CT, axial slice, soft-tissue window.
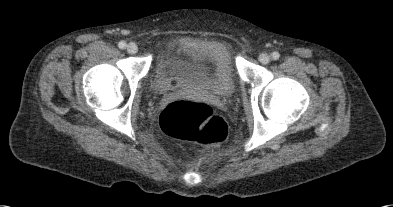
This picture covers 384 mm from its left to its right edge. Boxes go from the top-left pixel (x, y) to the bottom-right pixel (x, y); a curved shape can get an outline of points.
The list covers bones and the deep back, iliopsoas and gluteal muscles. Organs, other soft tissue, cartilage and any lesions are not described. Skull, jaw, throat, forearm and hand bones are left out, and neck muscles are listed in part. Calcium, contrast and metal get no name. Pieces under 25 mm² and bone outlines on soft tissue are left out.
The slice passes through the pelvis.
Labeled structures:
Left hip bone around the acetabulum: outline (235, 57) (242, 57) (271, 72) (273, 78) (263, 86) (257, 102) (261, 111) (286, 125) (282, 133) (251, 150) (247, 150) (246, 145) (254, 133) (252, 89) (241, 79)
Right hip bone around the acetabulum: outline (148, 56) (151, 56) (151, 62) (147, 73) (137, 80) (131, 100) (130, 127) (133, 134) (128, 136) (98, 119) (95, 108) (116, 102) (129, 87) (125, 75) (117, 70) (118, 60)
Coccyx or lowest sacrum: (183, 172) to (200, 184)
Left femur: (262, 77) to (309, 123) and (320, 125) to (326, 131)
Right femur: (82, 64) to (123, 109)
Left gluteus maximus: outline (337, 130) (343, 130) (343, 134) (318, 156) (238, 179) (217, 177) (219, 170) (233, 161) (304, 143)
Right gluteus maximus: outline (51, 117) (90, 127) (141, 150) (164, 166) (166, 177) (153, 179) (130, 166) (86, 151) (57, 129) (51, 123)
Right gluteus medius: (37, 66) to (62, 112)
Left gluteus minimus: (319, 97) to (324, 106)
Right gluteus minimus: (59, 80) to (78, 106)
Left iliopsoas: (280, 57) to (304, 76)
Right iliopsoas: (86, 40) to (118, 59)